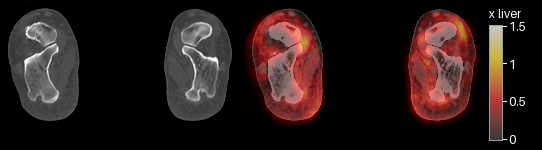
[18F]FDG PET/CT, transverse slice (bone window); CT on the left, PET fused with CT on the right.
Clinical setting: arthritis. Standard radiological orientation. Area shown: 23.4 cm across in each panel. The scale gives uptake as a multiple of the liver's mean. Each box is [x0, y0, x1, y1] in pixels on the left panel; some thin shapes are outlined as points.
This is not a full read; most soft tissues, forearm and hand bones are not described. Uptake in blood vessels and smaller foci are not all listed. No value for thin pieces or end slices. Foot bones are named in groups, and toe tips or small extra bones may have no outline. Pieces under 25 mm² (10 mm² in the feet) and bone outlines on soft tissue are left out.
Ankle or foot level.
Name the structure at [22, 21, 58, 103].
Right tarsal bones, mean uptake 0.2 times the liver's.
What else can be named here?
Left tarsal bones: [181, 21, 219, 102]; mean uptake 0.2 times the liver's
There is a focus of increased uptake in the left ankle or foot, next to the left tarsal bones (peak uptake 0.9 times the liver's mean), at [212, 22, 221, 39]. Focal uptake in the right ankle or foot, next to the right tarsal bones, at [56, 39, 62, 47]: peak uptake 0.9 times the liver's mean. A blood vessel, other physiologic uptake, inflammation or a lesion can look like this.